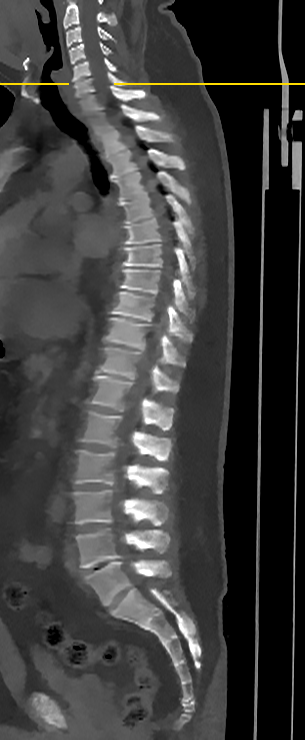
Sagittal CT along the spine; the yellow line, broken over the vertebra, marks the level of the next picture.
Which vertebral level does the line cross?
The line crosses the C6 vertebral body.
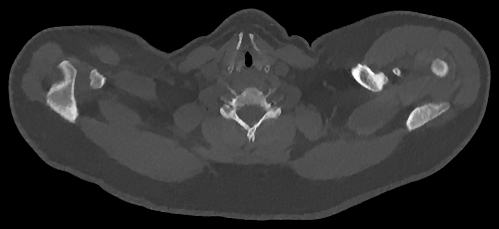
CT, axial slice, bone window.
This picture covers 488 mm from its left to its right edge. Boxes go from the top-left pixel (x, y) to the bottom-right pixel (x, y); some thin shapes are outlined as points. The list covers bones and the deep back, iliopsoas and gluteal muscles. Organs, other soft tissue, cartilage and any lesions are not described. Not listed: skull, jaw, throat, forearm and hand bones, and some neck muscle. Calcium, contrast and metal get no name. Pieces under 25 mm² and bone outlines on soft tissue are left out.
On this slice:
C6 vertebra: (220, 87) to (280, 107) and (263, 111) to (280, 120) and (220, 113) to (240, 123) and (243, 124) to (250, 139) and (252, 130) to (256, 141)
Part of C7: (220, 104) to (236, 115) and (265, 105) to (280, 113)
Left clavicle: (347, 61) to (386, 90)
Right clavicle: (91, 67) to (116, 87)
Left humerus: (423, 53) to (454, 86)
Left scapula: (403, 105) to (446, 135)
Right scapula: (45, 61) to (82, 127)
Left deep back muscles (part): (260, 123) to (290, 153)
Right deep back muscles (part): (207, 123) to (238, 150)